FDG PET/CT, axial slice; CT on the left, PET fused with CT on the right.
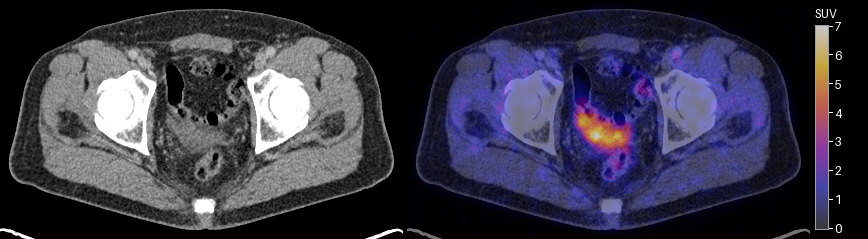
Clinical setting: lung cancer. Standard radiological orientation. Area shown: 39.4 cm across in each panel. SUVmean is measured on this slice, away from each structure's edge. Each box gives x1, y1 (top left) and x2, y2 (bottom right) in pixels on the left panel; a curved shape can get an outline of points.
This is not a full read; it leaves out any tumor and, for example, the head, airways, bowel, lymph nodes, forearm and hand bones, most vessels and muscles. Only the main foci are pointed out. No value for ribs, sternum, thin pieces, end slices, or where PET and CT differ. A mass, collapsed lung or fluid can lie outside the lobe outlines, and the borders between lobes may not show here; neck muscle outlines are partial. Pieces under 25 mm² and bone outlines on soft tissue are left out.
Pelvis.
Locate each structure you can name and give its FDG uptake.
Anatomy and uptake:
- Left external iliac or femoral artery: x1=266 y1=47 x2=276 y2=56
- Right external iliac or femoral artery: x1=129 y1=50 x2=137 y2=58
- Left external iliac or femoral vein: x1=254 y1=53 x2=266 y2=69
- Right external iliac or femoral vein: x1=137 y1=56 x2=149 y2=69
- Left gluteus maximus: x1=227 y1=139 x2=359 y2=206; SUVmean 0.8
- Right gluteus maximus: x1=46 y1=142 x2=180 y2=209; SUVmean 0.8
- Left gluteus medius: x1=323 y1=127 x2=345 y2=143 and x1=340 y1=97 x2=351 y2=112
- Right gluteus medius: x1=40 y1=79 x2=74 y2=141; SUVmean 1.2
- Left gluteus minimus: outline 327,76 334,82 334,104 320,126 311,132 309,130 323,104; SUVmean 1.4
- Right gluteus minimus: x1=67 y1=97 x2=97 y2=133
- Left iliopsoas: x1=270 y1=45 x2=317 y2=73; SUVmean 1.1
- Right iliopsoas: x1=89 y1=45 x2=131 y2=73; SUVmean 1.1
- Left hip bone around the acetabulum: x1=247 y1=70 x2=306 y2=153; SUVmean 0.6
- Right ilium and acetabulum: x1=98 y1=70 x2=156 y2=155; SUVmean 0.6
- Coccyx or lowest sacrum: x1=195 y1=199 x2=211 y2=212
- Left femur: x1=271 y1=84 x2=309 y2=121; SUVmean 0.6
- Right femur: x1=100 y1=89 x2=130 y2=120; SUVmean 0.6
There is increased uptake at x1=171 y1=114 x2=218 y2=146 (peak above SUV 7, the top of the scale).